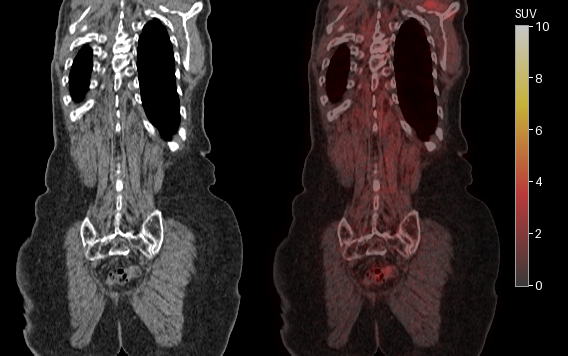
FDG PET/CT, coronal view; left: CT; right: fused PET/CT.
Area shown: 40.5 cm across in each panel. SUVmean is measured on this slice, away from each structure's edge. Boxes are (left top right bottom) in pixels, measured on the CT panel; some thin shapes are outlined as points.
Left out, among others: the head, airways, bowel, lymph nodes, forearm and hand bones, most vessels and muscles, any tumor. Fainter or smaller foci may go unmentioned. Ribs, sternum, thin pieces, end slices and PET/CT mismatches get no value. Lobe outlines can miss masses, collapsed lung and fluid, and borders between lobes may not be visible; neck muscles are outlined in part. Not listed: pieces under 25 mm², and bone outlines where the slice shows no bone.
The plane lies in the back part of the trunk.
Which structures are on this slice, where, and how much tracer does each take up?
| Structure | Location | Uptake |
|---|---|---|
| left lower lobe | (137 34 178 136) | SUVmean about 0.5 |
| right lower lobe | (69 49 90 96) | - |
| left upper lobe | (143 21 171 50) | - |
| left deep back muscles | (119 79 159 229) and (124 0 141 33) | SUVmean about 1.3 |
| right deep back muscles | (74 60 114 237) and (99 6 117 51) | SUVmean about 1.1 |
| left gluteus maximus | (132 219 192 344) | SUVmean about 0.7 |
| right gluteus maximus | (66 225 102 344) | SUVmean about 0.6 |
| left ilium | (142 210 161 254) | SUVmean about 1.1 |
| right ilium | (80 217 95 244) | SUVmean about 0.8 |
| sacrum | (85 223 151 259) | SUVmean about 0.9 |
| left scapula | outline 196,2 201,4 199,10 185,22 188,39 186,68 184,60 187,51 187,39 182,25 182,17 176,12 164,12 160,10 159,6 166,6 169,11 173,9 179,11 181,9 183,13 186,13 | SUVmean about 1.3 |
| right scapula | (69 11 86 33) | - |
| vertebrae (parts of 12 levels) | (120 11 122 18) and (118 21 121 29) and (132 22 138 31) and (115 30 125 40) and (99 36 104 42) and (113 37 134 53) and (98 51 105 59) and (113 52 133 72) and (98 67 103 74) and (125 67 133 76) and (115 75 119 91) and (127 82 133 89) and (115 97 117 106) and (116 111 118 117) and (115 124 119 130) and (116 180 121 190) and (116 195 120 209) and (115 214 119 220) | SUVmean about 1.2 |
| right ribs | (71 34 98 50) and (92 45 101 55) and (65 58 72 68) and (92 62 99 70) and (63 77 67 85) and (88 81 96 89) and (64 96 70 104) and (71 101 91 119) | - |
| left ribs | outline 146,11 155,11 158,15 161,15 169,22 172,31 169,26 166,25 159,18 155,18 154,16 148,16 146,14 and (138 22 142 29) and (133 34 137 42) and (169 36 175 44) and (132 47 136 55) and (174 52 178 63) and (132 62 136 70) and (174 69 178 78) and (134 79 138 87) and (176 86 180 95) and (135 94 141 104) and (179 105 184 117) and (144 122 154 136) and (179 127 183 138) and (166 141 176 149) | - |
Focal uptake in the lower neck or upper chest, left of the midline, next to the left scapula, at (168 2 177 6): peak SUV 3.2 in this picture.